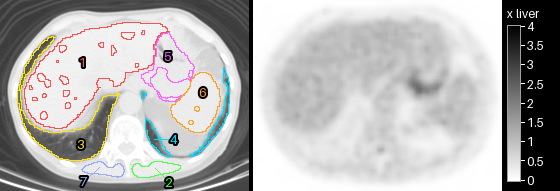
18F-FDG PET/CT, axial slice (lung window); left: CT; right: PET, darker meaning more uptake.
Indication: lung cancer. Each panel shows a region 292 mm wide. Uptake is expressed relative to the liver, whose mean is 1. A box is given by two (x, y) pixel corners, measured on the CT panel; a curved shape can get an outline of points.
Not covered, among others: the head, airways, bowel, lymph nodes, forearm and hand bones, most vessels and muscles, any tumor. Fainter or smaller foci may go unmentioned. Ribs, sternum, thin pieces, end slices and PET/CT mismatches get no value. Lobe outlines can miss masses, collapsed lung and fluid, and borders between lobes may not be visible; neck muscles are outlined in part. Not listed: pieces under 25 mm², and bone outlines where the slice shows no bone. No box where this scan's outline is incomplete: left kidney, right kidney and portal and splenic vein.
Level of the lung bases and upper abdomen.
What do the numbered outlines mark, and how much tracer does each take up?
1: liver, mean uptake on this slice 1.0 times the whole liver's mean
2: left deep back muscles, mean uptake 0.6 times the liver's
3: right lower lobe, mean uptake 0.4 times the liver's
4: left lower lobe
5: stomach, mean uptake 0.8 times the liver's; within 1 cm of its outline or inside it: peak uptake 2.3 times the liver's mean
6: spleen, mean uptake 0.9 times the liver's
7: right deep back muscles, mean uptake 0.7 times the liver's
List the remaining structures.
Aorta: (118, 92)-(140, 113); mean uptake 0.8 times the liver's
Inferior vena cava: (97, 79)-(112, 87)
Vertebra: (106, 116)-(149, 175); mean uptake 0.8 times the liver's
Right ribs: (22, 55)-(29, 65) and (13, 82)-(17, 96) and (22, 128)-(33, 143) and (101, 144)-(108, 156) and (60, 160)-(74, 166)
Left ribs: (221, 54)-(228, 64) and (230, 77)-(233, 88) and (223, 114)-(231, 128) and (144, 143)-(162, 158) and (188, 155)-(202, 162)